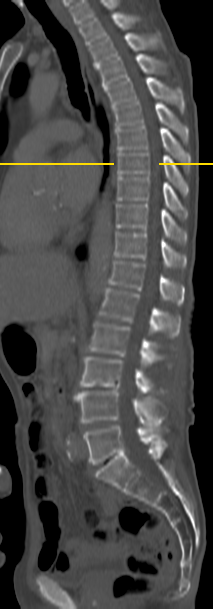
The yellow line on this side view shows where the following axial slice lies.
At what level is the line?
The line crosses the T8 vertebral body.
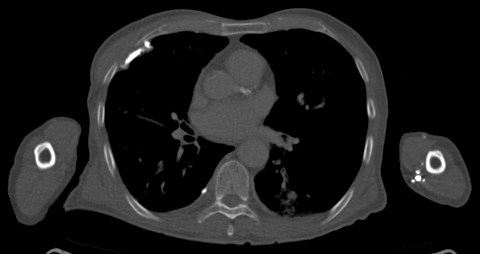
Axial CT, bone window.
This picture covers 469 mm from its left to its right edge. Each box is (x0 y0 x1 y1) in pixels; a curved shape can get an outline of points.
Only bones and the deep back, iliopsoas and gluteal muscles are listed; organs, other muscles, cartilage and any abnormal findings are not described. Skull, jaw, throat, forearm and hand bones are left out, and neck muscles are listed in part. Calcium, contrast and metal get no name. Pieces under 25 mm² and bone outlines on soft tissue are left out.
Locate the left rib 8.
At (323 191 353 224).
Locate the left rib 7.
At (363 137 371 164).
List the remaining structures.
Right rib 7: (104 145 114 175)
Left humerus: (424 150 445 174)
Right paraspinal muscles: (188 216 225 233)
Right rib 4: (138 25 167 44)
Part of T7: (228 225 233 235)
T8: (197 160 259 222)
Left rib 5: (355 59 367 81)
Left paraspinal muscles: (235 219 277 235)
Right rib 8: (126 196 159 219)
Right rib 5: (103 63 116 84)
Right humerus: (34 141 55 169)
Right rib 6: (98 103 103 125)
Left rib 4: (318 23 334 38)
Left rib 6: (368 100 374 118)
Sternum: (220 22 266 34)